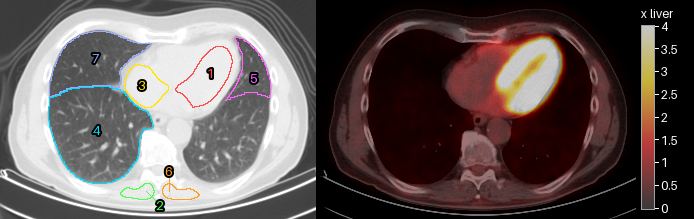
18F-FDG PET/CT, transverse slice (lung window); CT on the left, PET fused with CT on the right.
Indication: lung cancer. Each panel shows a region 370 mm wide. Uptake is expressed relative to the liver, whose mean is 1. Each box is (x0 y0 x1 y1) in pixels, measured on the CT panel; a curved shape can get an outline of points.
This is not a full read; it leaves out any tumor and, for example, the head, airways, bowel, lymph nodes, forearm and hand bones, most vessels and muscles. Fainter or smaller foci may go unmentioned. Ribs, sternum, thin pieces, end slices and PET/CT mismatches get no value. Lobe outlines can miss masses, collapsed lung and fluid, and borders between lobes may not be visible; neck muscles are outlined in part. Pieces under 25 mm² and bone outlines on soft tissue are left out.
Chest.
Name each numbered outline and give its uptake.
1: left ventricle, above the display maximum of 4 x liver
2: right paraspinal muscles, about 0.3 x liver
3: right atrium, about 0.7 x liver
4: lower lobe of the right lung, about 0.3 x liver
5: upper lobe of the left lung, about 0.3 x liver
6: left paraspinal muscles, about 0.3 x liver
7: middle lobe of the right lung, about 0.2 x liver
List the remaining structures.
Lower lobe of the left lung: (183 93 269 183); about 0.3 x liver
Heart muscle: outline 216,40 227,41 236,50 237,73 228,92 214,108 203,113 195,112 192,108 210,102 228,79 233,63 228,48 223,45 213,46 200,58 192,72 174,88 172,82 193,56; peak above the display maximum of 4 x liver
Left atrium: (159 92 191 113); about 1.2 x liver
Right ventricle: (148 42 207 84); about 0.9 x liver
Aorta: (167 118 191 144); about 0.5 x liver
Sternum: (142 31 181 42)
Vertebra: (141 138 175 166) and (141 171 182 187); about 0.5 x liver
Right ribs: (57 28 77 46) and (43 65 51 83) and (41 95 47 112) and (44 127 54 151) and (69 178 106 193)
Left ribs: (244 32 264 54) and (270 68 277 84) and (271 97 277 113) and (264 126 272 148) and outline 249,173 251,174 231,191 222,193 213,192 213,190 225,187